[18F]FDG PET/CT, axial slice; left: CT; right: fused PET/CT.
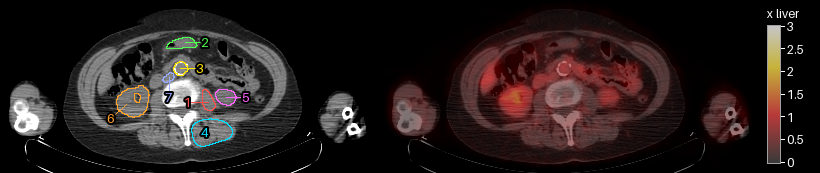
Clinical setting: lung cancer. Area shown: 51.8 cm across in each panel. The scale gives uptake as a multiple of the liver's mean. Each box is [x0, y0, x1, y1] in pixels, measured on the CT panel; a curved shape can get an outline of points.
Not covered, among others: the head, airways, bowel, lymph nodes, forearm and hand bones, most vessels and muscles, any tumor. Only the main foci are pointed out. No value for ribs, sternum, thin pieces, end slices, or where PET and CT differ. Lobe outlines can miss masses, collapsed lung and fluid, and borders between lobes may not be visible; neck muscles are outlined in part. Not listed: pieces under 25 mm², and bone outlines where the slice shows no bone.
The slice passes through the abdomen.
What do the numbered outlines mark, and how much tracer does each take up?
1: left psoas, mean uptake 0.2 times the liver's
2: stomach
3: aorta, mean uptake 0.8 times the liver's
4: left deep back muscles, mean uptake 0.3 times the liver's
5: left kidney
6: right kidney, mean uptake 1.0 times the liver's
7: inferior vena cava
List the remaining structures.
Liver: [98, 61, 112, 94]
Right deep back muscles: [139, 124, 182, 147]; mean uptake 0.3 times the liver's
Right psoas: [150, 91, 162, 115]; mean uptake 0.3 times the liver's
Vertebrae (parts of two levels): [162, 81, 196, 106] and [192, 112, 198, 118] and [172, 114, 192, 145]